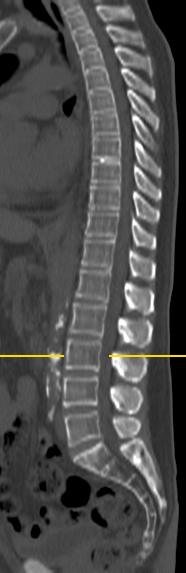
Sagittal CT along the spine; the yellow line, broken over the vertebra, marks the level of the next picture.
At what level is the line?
The line runs through the body of L3.
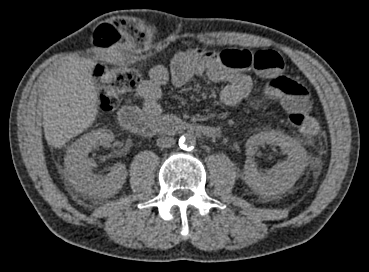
Axial CT, soft-tissue window.
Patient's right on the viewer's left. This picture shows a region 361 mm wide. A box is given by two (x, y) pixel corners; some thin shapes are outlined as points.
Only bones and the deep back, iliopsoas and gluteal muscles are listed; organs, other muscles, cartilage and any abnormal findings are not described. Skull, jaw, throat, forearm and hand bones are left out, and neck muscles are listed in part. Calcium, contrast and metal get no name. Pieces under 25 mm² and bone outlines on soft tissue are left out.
| Structure | Location |
|---|---|
| L3 vertebra | outline (175, 155) (197, 159) (205, 171) (205, 194) (225, 205) (210, 206) (208, 212) (201, 214) (199, 207) (187, 204) (186, 234) (181, 234) (183, 221) (179, 204) (173, 203) (169, 207) (168, 218) (160, 214) (156, 204) (138, 206) (160, 194) (161, 167) |
| left deep back muscles | (190, 207)-(260, 247) |
| right deep back muscles | (107, 210)-(180, 246) |
| left psoas | (206, 155)-(234, 195) |
| right psoas | (130, 151)-(157, 195) |